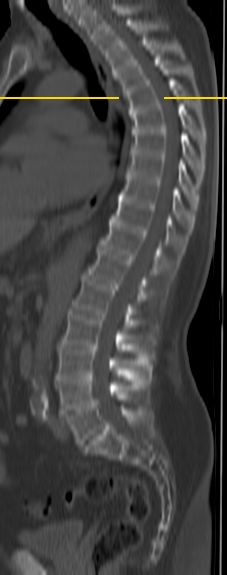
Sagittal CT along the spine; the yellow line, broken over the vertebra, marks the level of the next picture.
Level: T5.
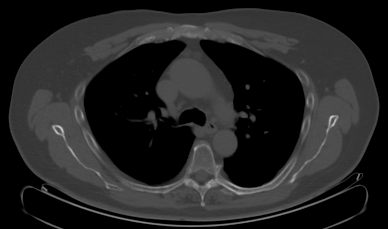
Transverse CT slice, bone window.
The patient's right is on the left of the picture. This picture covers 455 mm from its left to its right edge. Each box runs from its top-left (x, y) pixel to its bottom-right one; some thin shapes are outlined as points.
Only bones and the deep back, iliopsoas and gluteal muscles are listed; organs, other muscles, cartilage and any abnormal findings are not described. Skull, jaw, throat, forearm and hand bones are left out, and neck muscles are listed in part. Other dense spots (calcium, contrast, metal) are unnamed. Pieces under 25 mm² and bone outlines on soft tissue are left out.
Anatomy:
- T5 vertebra: (190, 143) to (216, 173) and (185, 181) to (216, 205)
- Part of T6: (206, 179) to (215, 184) and (188, 179) to (195, 183) and (222, 190) to (230, 193)
- Left 3rd rib: (296, 71) to (308, 84)
- Left 4th rib: (307, 94) to (313, 109)
- Left 5th rib: (301, 118) to (309, 140)
- Left 6th rib: outline (293, 159) (295, 162) (282, 181) (275, 187) (262, 191) (238, 194) (220, 184) (215, 176) (218, 171) (222, 179) (238, 187) (259, 187) (277, 177)
- Right 3rd rib: (75, 84) to (84, 98)
- Right 4th rib: (75, 109) to (83, 124)
- Right 5th rib: (84, 132) to (98, 157)
- Right 6th rib: outline (187, 173) (183, 182) (166, 192) (142, 191) (133, 188) (125, 182) (147, 187) (163, 187) (179, 182)
- Sternum: (170, 25) to (207, 38)
- Left scapula: outline (331, 115) (336, 115) (337, 119) (329, 129) (320, 150) (299, 171) (294, 179) (288, 182) (294, 173) (319, 149) (325, 138) (328, 119)
- Right scapula: outline (53, 125) (62, 127) (66, 142) (81, 163) (97, 171) (108, 183) (117, 185) (122, 189) (107, 187) (93, 170) (83, 166) (72, 154) (64, 139) (54, 131)
- Left deep back muscles: (206, 188) to (230, 204)
- Right deep back muscles: (170, 187) to (198, 203)